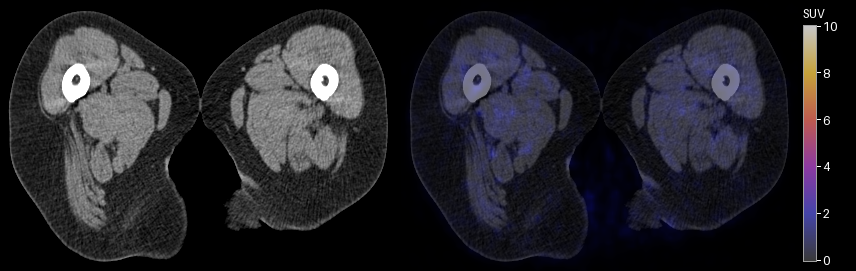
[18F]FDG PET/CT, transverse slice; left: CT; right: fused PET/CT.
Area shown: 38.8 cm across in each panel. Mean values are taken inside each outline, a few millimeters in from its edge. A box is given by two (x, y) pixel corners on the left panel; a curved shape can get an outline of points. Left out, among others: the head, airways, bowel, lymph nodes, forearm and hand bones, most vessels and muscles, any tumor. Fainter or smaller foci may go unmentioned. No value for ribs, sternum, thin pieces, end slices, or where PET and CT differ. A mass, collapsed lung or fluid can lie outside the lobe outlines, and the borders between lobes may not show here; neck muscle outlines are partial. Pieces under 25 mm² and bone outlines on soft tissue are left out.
Upper thighs.
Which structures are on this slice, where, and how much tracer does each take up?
Anatomy and uptake:
Right gluteus maximus: (75, 169)-(97, 217)
Left femur: (311, 63)-(338, 100); mean SUV 0.5
Right femur: (62, 63)-(89, 101); mean SUV 0.6